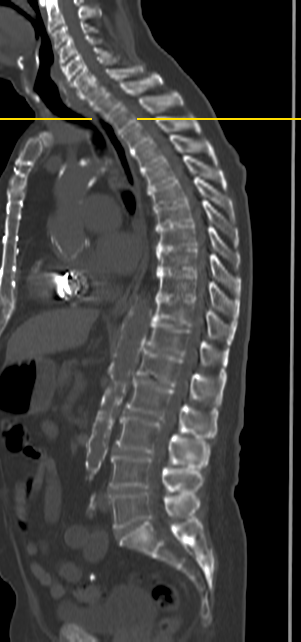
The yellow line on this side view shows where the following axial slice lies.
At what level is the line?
The line crosses the T2 vertebral body.
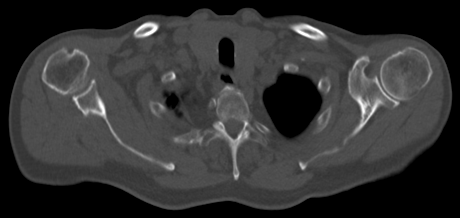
CT, axial slice, bone window.
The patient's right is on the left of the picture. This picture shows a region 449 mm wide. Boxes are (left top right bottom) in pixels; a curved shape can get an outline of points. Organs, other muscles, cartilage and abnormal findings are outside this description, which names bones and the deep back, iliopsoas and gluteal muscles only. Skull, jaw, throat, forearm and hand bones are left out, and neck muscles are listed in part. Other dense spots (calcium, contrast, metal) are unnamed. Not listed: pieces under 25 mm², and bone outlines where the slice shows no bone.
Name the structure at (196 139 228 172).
Right deep back muscles.
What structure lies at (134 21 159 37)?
Right clavicle.
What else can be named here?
Left scapula: outline 363,55 369,58 364,74 369,78 377,76 382,88 399,103 392,109 378,109 343,149 313,160 301,169 299,161 306,162 340,145 359,122 360,108 349,92 349,75 356,59
Right scapula: outline 91,79 119,139 142,154 172,163 172,170 145,160 122,146 103,119 84,116 72,96
Left 2nd rib: (317 78 330 92)
Part of T3: outline 219,121 233,139 242,130 243,121 247,121 265,141 265,146 255,140 245,140 238,145 236,178 231,148 224,138 199,143 203,131 215,130 214,124
Left 3rd rib: (314 107 330 132) and (254 122 266 132)
Right humerus: (42 48 89 95)
Left humerus: (379 47 432 100)
Right 3rd rib: (174 132 199 143)
Left 1st rib: (285 64 297 72)
Left deep back muscles: (240 142 270 174)
Left clavicle: (288 22 325 40)
T2 vertebra: (216 91 248 118)
Part of T1: (222 85 233 90)
Right 2nd rib: (171 100 214 112) and (149 102 165 117)
Right 1st rib: (162 71 175 81)